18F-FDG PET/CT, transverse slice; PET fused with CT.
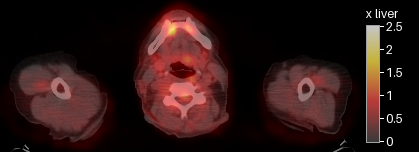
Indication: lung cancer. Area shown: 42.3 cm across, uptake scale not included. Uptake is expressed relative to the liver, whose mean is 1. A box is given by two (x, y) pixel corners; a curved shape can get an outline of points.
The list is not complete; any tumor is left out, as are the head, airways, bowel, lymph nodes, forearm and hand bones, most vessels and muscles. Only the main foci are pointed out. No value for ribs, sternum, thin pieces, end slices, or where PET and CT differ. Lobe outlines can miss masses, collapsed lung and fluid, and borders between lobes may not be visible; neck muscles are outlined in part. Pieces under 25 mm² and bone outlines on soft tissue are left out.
Level of the middle cervical spine.
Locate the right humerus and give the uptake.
At (52, 78)-(69, 99); mean uptake 0.4 times the liver's.
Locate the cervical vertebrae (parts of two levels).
At (172, 83)-(188, 89) and outline (189, 84) (199, 85) (194, 89) (195, 93) (208, 92) (202, 94) (203, 102) (192, 104) (182, 117) (181, 110) (176, 105) (167, 105) (163, 100) (172, 94) (172, 86) (182, 90).
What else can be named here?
Left humerus: (298, 78)-(313, 100); mean uptake 0.3 times the liver's